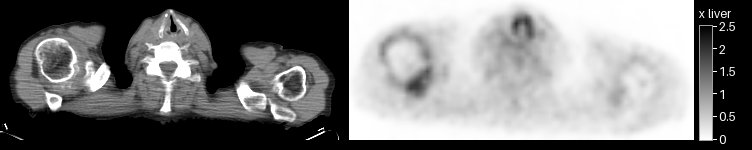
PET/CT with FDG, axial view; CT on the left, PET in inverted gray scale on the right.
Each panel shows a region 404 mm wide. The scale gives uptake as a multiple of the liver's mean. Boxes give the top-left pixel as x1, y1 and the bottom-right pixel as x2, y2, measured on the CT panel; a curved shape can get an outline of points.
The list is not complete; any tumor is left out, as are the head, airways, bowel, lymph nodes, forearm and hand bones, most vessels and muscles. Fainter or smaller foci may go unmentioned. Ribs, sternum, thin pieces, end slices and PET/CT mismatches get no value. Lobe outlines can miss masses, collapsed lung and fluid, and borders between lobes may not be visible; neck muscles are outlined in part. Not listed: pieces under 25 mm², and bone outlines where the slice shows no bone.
Lower neck.
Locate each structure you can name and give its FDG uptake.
On this slice:
Left deep back muscles (part): x1=173 y1=82 x2=192 y2=106; mean uptake 0.5 times the liver's
Right deep back muscles (part): x1=140 y1=77 x2=161 y2=104; mean uptake 0.6 times the liver's
Left clavicle: x1=240 y1=84 x2=266 y2=108; mean uptake 0.5 times the liver's
Right clavicle: x1=81 y1=65 x2=108 y2=91
Left humerus: x1=274 y1=66 x2=305 y2=100; mean uptake 0.3 times the liver's
Right humerus: x1=36 y1=38 x2=76 y2=82; mean uptake 0.4 times the liver's
Left scapula: x1=269 y1=99 x2=293 y2=119
Right scapula: x1=45 y1=93 x2=61 y2=108 and x1=78 y1=63 x2=95 y2=82
Vertebrae (parts of three levels): x1=147 y1=43 x2=187 y2=56 and x1=142 y1=53 x2=197 y2=76 and x1=187 y1=72 x2=199 y2=81 and x1=161 y1=81 x2=171 y2=112
There is a focus of increased uptake in the lower neck, near the midline, in front of the spine (peak uptake 2.1 times the liver's mean), at x1=163 y1=16 x2=184 y2=38. There is a focus of increased uptake in the right arm or shoulder (peak uptake 1.9 times the liver's mean), at x1=57 y1=68 x2=80 y2=94.